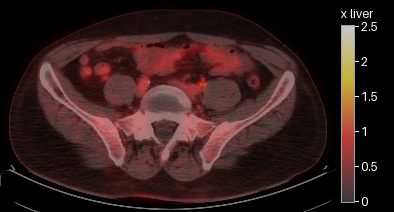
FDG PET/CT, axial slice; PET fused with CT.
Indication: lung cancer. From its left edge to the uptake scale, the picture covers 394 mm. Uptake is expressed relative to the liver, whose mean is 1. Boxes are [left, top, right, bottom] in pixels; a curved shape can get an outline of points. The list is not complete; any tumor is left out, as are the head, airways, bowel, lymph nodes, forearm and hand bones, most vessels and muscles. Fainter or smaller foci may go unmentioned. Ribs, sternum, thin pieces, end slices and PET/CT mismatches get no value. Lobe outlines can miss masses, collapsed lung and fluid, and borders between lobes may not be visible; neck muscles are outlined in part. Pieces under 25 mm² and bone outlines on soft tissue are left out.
The slice passes through the pelvis.
| Structure | Location | Uptake |
|---|---|---|
| left iliac artery | [189, 84, 200, 93] | - |
| right iliac artery | [139, 75, 148, 85] | - |
| left iliac vein | [170, 79, 194, 99] | - |
| right iliac vein | [135, 84, 146, 96] | - |
| left deep back muscles | [169, 147, 199, 179] | mean uptake 0.2 times the liver's |
| right deep back muscles | [126, 143, 158, 176] | mean uptake 0.3 times the liver's |
| left gluteus maximus | [222, 158, 235, 165] | - |
| right gluteus maximus | [79, 152, 106, 166] | - |
| left gluteus medius | outline 290,94 293,96 291,113 276,132 240,152 225,151 233,139 267,116 | mean uptake 0.2 times the liver's |
| right gluteus medius | outline 40,88 88,126 100,138 103,151 91,149 64,136 44,114 38,99 | mean uptake 0.3 times the liver's |
| left iliopsoas | [201, 80, 276, 120] | mean uptake 0.2 times the liver's |
| right psoas | [104, 75, 134, 104] | mean uptake 0.3 times the liver's |
| right iliacus | outline 63,81 87,101 110,109 111,114 97,115 78,105 64,89 | - |
| left ilium | outline 285,72 290,72 293,76 293,84 287,95 265,114 233,135 210,167 205,169 200,152 212,132 222,123 243,120 255,114 269,101 | mean uptake 0.5 times the liver's |
| right ilium | outline 45,63 50,65 61,88 72,102 91,115 108,119 114,126 124,149 120,165 115,164 109,156 105,143 96,130 56,100 43,86 40,71 | mean uptake 0.5 times the liver's |
| sacrum | outline 139,111 184,113 213,123 214,127 201,137 190,138 187,135 185,138 176,139 167,155 163,156 163,151 179,123 168,119 152,121 150,126 157,141 152,136 135,137 132,133 126,134 116,125 118,120 | mean uptake 0.5 times the liver's |
| vertebra | [147, 86, 189, 105] and [140, 136, 147, 138] | - |